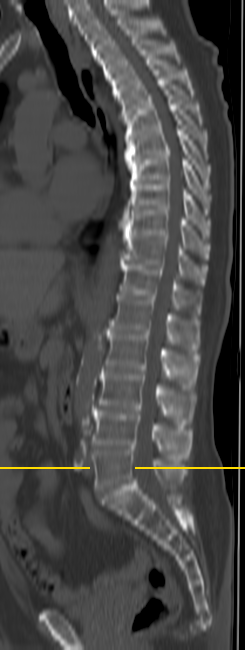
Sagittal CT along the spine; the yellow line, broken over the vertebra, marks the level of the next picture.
Level: L5.
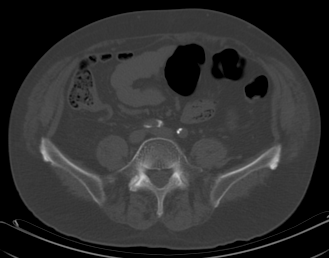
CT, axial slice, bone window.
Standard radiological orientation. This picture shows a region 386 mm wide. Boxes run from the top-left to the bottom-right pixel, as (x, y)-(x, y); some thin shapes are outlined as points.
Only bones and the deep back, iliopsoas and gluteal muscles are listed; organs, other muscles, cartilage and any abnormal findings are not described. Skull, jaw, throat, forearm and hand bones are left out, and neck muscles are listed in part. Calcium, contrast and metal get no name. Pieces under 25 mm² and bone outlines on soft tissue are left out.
Structures:
- L5 vertebra: outline (152, 138) (172, 141) (187, 162) (201, 170) (181, 176) (185, 186) (174, 187) (164, 195) (159, 216) (158, 199) (153, 191) (148, 188) (134, 191) (131, 189) (138, 181) (140, 173) (136, 169) (119, 171) (131, 161) (141, 144)
- Left ilium: outline (275, 146) (280, 147) (280, 153) (274, 169) (266, 166) (251, 172) (235, 182) (217, 206) (213, 205) (210, 195) (220, 175) (249, 164)
- Right ilium: outline (42, 139) (47, 139) (70, 162) (100, 179) (104, 196) (100, 205) (77, 179) (44, 160) (40, 151)
- Left deep back muscles: (167, 194)-(208, 228)
- Right deep back muscles: (106, 190)-(154, 227)
- Left gluteus medius: (226, 172)-(268, 200)
- Right gluteus medius: (52, 169)-(87, 200)
- Left psoas: (192, 139)-(224, 167)
- Right psoas: (97, 137)-(127, 168)